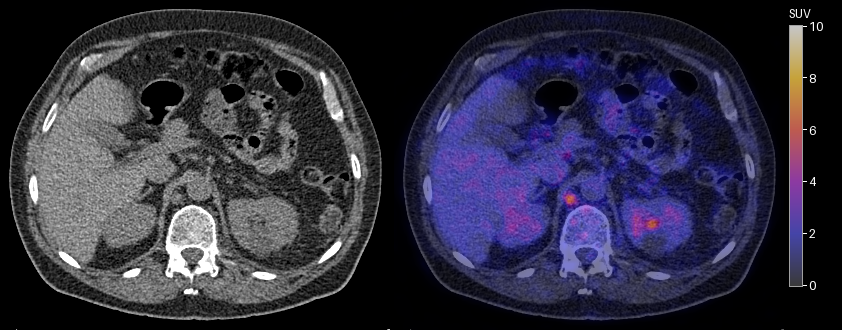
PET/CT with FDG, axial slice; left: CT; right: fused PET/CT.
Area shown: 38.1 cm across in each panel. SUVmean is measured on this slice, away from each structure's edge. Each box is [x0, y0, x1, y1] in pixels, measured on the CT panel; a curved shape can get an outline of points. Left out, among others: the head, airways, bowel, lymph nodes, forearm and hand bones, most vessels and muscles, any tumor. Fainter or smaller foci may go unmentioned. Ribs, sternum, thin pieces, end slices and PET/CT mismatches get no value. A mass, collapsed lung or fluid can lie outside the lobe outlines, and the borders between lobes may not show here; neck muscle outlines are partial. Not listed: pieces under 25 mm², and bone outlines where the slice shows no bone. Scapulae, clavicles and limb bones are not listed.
The slice passes through the abdomen.
Structures:
- Right adrenal gland: [139, 185, 153, 198]
- Gallbladder: [85, 119, 125, 149]; SUVmean 1.1
- Left kidney: [228, 196, 298, 252]; SUVmean 2.5
- Right kidney: [103, 204, 155, 246]; SUVmean 2.7
- Liver: [39, 75, 165, 261]; SUVmean 2.1
- Pancreas: [163, 118, 187, 141]; SUVmean 1.5
- Stomach: [139, 78, 188, 118]; SUVmean 0.1
- Aorta: [186, 173, 211, 200]; SUVmean 2.0
- Inferior vena cava: [146, 158, 176, 183]; SUVmean 2.3
- Portal and splenic vein: [129, 138, 196, 158]; SUVmean 1.7
- Left deep back muscles: [200, 269, 278, 300]; SUVmean 0.7
- Right deep back muscles: [105, 267, 182, 298]; SUVmean 0.7
- Vertebrae (parts of two levels): [166, 206, 217, 276] and [175, 266, 188, 276] and [195, 267, 206, 272]; SUVmean 2.0
- Right ribs: [43, 102, 56, 129] and [29, 175, 36, 201] and [59, 252, 78, 266] and [123, 269, 138, 277]
- Left ribs: [331, 110, 341, 118] and [351, 153, 359, 177] and [320, 241, 341, 261] and [254, 273, 276, 278]
Increased uptake in or close to the left kidney lies at [240, 215, 265, 234]; peak SUV 6.4 in this picture.
There is increased uptake at [170, 194, 181, 204] (peak SUV 6.4 in this picture).